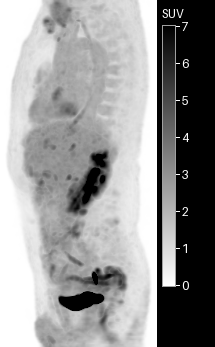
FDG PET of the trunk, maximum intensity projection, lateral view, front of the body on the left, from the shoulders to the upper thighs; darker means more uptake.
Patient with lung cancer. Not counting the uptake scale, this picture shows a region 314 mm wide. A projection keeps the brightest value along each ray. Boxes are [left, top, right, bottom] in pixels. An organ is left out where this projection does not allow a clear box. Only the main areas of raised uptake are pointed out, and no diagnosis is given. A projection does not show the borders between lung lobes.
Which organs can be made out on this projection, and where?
From top to bottom:
- Liver: [18, 118, 114, 202]; projected value about SUV 2.8
- Urinary bladder: [55, 288, 104, 310]; peak above SUV 7, the top of the scale
- Kidney region: [58, 145, 110, 221]; peak above SUV 7, the top of the scale
Focal uptake at the level of the lower neck or upper chest, at [42, 19, 50, 24]: peak SUV 4.5 in this picture. A focus of increased uptake lies at the level of the chest, at [52, 0, 71, 27]; peak SUV 4.2 in this picture.
Further increased uptake at [97, 266, 125, 289], [65, 274, 94, 285], [98, 311, 107, 326], [68, 255, 82, 266], [67, 224, 77, 236] and [79, 208, 86, 215] (highest among them: peak SUV 6.0 in this picture) lies outside the named organs, though on this projection it may overlap them.